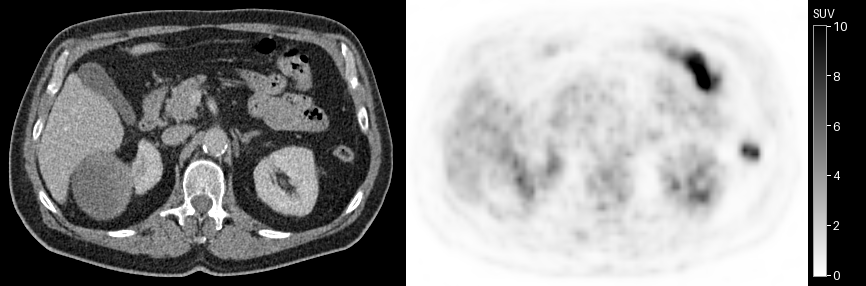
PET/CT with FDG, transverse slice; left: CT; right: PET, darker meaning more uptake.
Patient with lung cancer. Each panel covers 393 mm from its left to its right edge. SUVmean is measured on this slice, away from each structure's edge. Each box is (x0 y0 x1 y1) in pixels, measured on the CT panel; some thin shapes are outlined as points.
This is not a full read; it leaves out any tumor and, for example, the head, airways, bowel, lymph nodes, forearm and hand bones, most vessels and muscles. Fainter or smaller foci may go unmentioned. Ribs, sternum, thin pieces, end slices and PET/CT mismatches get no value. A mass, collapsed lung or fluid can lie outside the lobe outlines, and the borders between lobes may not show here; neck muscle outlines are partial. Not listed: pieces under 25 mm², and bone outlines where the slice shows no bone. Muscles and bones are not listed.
Abdominal level.
Left adrenal gland at (240 131 259 142). Gallbladder outline 86,63 99,64 111,78 130,104 133,122 126,122 107,97 83,85 78,69: SUVmean 0.9. Left kidney, (254 146 317 216), SUVmean 3.1. The right kidney is at (129 140 162 193), SUVmean 3.3. Liver, (37 74 124 202) and (131 43 159 54), SUVmean 2.5. The pancreas is at (166 78 200 119), SUVmean 1.9. Aorta (203 127 227 153): SUVmean 1.7. Inferior vena cava (161 124 190 143): SUVmean 1.7. Portal and splenic vein: (192 92 200 102).
On PET there is increased uptake at (265 179 274 190) and (281 166 304 203), in or next to the left kidney (highest among them: peak SUV 6.5 in this picture). Increased uptake in or close to the right kidney lies at (140 155 152 175); peak SUV 5.3 in this picture.
There is increased uptake outside the named organs at (263 50 314 94) and (335 143 353 159) (highest among them: peak above SUV 10, the top of the scale). Uptake is also increased at (106 155 127 198) and (96 149 103 159) (highest among them: peak SUV 6.7 in this picture).